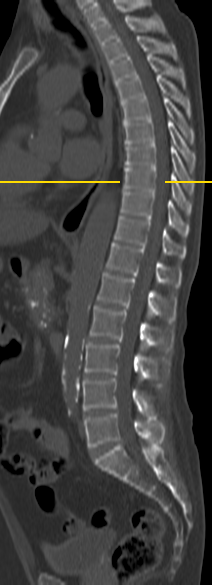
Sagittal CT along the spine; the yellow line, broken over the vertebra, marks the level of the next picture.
The line crosses the T9 vertebral body.
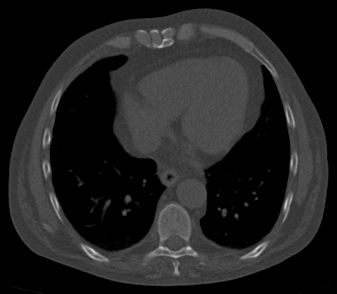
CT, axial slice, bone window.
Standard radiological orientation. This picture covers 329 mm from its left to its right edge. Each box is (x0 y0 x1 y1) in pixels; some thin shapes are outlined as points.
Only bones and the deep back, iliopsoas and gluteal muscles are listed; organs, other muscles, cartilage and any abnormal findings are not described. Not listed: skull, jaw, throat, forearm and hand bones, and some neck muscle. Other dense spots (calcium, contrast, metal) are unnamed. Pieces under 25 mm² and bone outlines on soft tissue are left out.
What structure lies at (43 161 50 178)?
Right 7th rib.
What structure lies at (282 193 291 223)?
Left 8th rib.
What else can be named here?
Right deep back muscles: (128 259 170 275)
Right 6th rib: (43 128 50 147)
Left 6th rib: (286 105 294 129)
Right 8th rib: (51 193 62 221)
Right 5th rib: (51 90 60 113)
Left deep back muscles: (181 259 227 275)
Left 7th rib: (291 153 296 175)
Left 9th rib: (240 242 267 258)
Left 5th rib: (248 45 277 77)
T9 vertebra: outline 169,204 179,205 187,211 190,235 187,241 179,235 169,235 162,246 176,251 190,245 198,255 207,258 204,263 187,254 179,257 157,255 143,263 145,255 161,243 158,218 161,210
Right 9th rib: (81 244 108 261)
Sternum: (147 29 173 48)
Part of T8: (172 261 179 274)